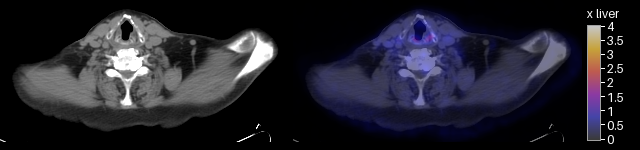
FDG PET/CT, axial view; CT on the left, PET fused with CT on the right.
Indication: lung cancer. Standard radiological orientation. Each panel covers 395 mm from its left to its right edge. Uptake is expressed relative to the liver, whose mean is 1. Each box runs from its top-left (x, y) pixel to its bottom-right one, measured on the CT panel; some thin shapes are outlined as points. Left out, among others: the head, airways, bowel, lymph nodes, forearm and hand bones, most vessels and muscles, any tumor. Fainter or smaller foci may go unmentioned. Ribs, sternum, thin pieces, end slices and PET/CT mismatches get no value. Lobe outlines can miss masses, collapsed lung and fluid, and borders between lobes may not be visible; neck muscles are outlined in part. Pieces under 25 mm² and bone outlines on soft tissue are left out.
Lower neck.
The left deep back muscles (part) are at (134, 78) to (158, 101), mean uptake 0.3 times the liver's. Right deep back muscles (part) (99, 79) to (119, 100): mean uptake 0.3 times the liver's. Left clavicle: (231, 38) to (244, 50). The left scapula is at (241, 41) to (271, 73). Cervical vertebrae (parts of two levels), (108, 49) to (147, 69) and (137, 67) to (148, 73) and (106, 69) to (116, 73) and (126, 73) to (137, 81) and (107, 74) to (117, 75) and (121, 86) to (130, 104), mean uptake 0.6 times the liver's.